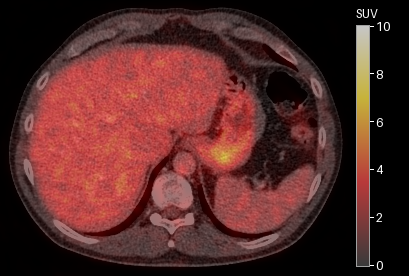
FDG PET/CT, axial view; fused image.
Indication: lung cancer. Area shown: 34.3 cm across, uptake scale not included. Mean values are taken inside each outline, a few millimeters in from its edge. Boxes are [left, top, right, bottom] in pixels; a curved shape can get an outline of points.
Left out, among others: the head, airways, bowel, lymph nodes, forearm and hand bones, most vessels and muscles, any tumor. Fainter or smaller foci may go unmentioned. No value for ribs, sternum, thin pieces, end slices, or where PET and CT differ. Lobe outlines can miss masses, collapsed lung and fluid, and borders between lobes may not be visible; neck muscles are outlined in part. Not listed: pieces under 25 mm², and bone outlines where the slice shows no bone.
Level of the lung bases and upper abdomen.
Structures:
- Liver: [31, 44, 229, 231]; SUVmean about 3.3
- Left lower lobe: outline 199,187 201,187 205,203 217,221 233,232 259,235 240,237 239,235 226,234 219,229 203,209
- Right lower lobe: outline 163,159 164,164 153,178 149,197 139,214 121,231 97,234 116,227 130,217 145,194 154,168
- Left upper lobe: [265, 47, 289, 64]
- Spleen: [214, 165, 313, 232]; SUVmean about 2.3, below the liver
- Stomach: [191, 73, 266, 174]; SUVmean about 3.4; in or next to it: peak SUV 6.8 in this picture
- Aorta: [173, 151, 195, 175]; SUVmean about 2.6, below the liver
- Inferior vena cava: [142, 145, 155, 158]
- Portal and splenic vein: [256, 182, 262, 187]
- Left deep back muscles: [177, 228, 230, 254]; SUVmean about 0.7
- Right deep back muscles: [113, 227, 165, 252]; SUVmean about 0.9
- Vertebrae (parts of two levels): [153, 176, 192, 207] and [151, 218, 193, 232] and [168, 241, 173, 246]
- Right ribs: [37, 75, 47, 89] and [25, 115, 32, 132] and [25, 161, 33, 184] and [54, 221, 98, 243]
- Left ribs: [280, 50, 296, 63] and [311, 79, 321, 97] and [319, 128, 324, 147] and [307, 175, 319, 201] and [239, 235, 276, 247]